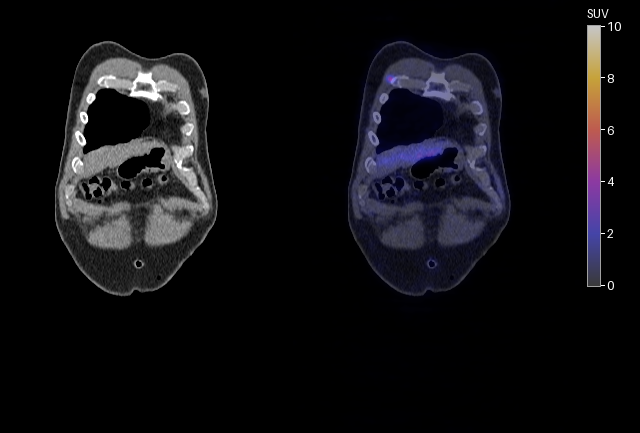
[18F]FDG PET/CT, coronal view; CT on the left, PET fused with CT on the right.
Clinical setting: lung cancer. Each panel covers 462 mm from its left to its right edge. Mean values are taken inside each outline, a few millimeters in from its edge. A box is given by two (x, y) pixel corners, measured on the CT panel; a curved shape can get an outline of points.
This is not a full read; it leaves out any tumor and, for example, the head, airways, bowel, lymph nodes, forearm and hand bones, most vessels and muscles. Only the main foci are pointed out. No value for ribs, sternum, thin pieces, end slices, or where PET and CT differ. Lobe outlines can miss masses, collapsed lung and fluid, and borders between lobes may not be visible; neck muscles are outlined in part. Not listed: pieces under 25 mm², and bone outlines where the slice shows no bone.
The plane lies in the front part of the trunk.
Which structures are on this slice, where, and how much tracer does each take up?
[{"structure": "liver", "location": "(81, 141)-(158, 177)", "uptake": "SUVmean 1.6"}, {"structure": "right middle lobe", "location": "(85, 101)-(145, 149)", "uptake": "SUVmean 0.3"}, {"structure": "right upper lobe", "location": "(97, 92)-(140, 104)"}, {"structure": "stomach", "location": "(116, 146)-(169, 177)", "uptake": "SUVmean 0.3"}, {"structure": "sternum", "location": "(131, 73)-(156, 98)"}, {"structure": "right ribs", "location": "(98, 77)-(108, 85) and (87, 94)-(96, 104) and (81, 112)-(88, 123) and (76, 133)-(86, 145) and (72, 157)-(81, 171)"}, {"structure": "left ribs", "location": "(184, 103)-(188, 113) and (184, 124)-(191, 134)"}]